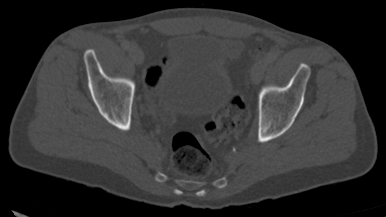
Transverse CT slice, bone window.
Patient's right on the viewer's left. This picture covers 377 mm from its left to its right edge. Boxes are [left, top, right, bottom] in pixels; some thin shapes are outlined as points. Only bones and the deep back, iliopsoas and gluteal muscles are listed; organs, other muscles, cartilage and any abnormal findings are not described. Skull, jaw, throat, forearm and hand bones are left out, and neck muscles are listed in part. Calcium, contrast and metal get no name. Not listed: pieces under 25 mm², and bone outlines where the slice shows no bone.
The slice passes through the pelvis.
| Structure | Location |
|---|---|
| left iliac bone | [257, 64, 310, 141] |
| right iliac bone | [84, 50, 135, 130] |
| sacrum | [174, 179, 204, 195] and [213, 178, 226, 187] and [156, 173, 167, 181] |
| left gluteus maximus | outline 348,134 352,146 338,160 294,167 247,189 231,189 231,182 245,167 277,151 333,141 |
| right gluteus maximus | outline 37,117 62,133 104,142 133,154 149,171 156,186 147,189 101,164 39,149 33,140 33,124 |
| left gluteus medius | [288, 79, 352, 146] |
| right gluteus medius | [37, 62, 84, 132] |
| left gluteus minimus | outline 321,70 326,70 332,77 323,107 298,132 287,137 310,103 314,79 |
| right gluteus minimus | outline 65,53 72,53 75,57 79,89 103,121 80,112 68,98 60,67 |
| left iliopsoas muscle | [265, 48, 323, 81] |
| right iliopsoas muscle | [74, 34, 132, 76] |